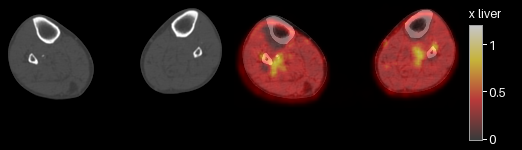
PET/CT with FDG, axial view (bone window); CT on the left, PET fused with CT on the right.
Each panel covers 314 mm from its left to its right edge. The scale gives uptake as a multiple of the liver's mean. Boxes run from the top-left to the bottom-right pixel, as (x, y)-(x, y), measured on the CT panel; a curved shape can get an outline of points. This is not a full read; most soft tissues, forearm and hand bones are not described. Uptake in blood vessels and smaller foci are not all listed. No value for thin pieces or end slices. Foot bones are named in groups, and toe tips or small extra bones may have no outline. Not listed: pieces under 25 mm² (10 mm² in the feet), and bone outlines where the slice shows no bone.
Lower legs.
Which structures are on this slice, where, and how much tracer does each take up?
| Structure | Location | Uptake |
|---|---|---|
| left fibula | (193, 46)-(202, 57) | - |
| right fibula | (28, 53)-(37, 64) | - |
| left tibia | (171, 9)-(198, 37) | mean uptake 0.1 times the liver's |
| right tibia | (33, 16)-(60, 44) | mean uptake 0.2 times the liver's |